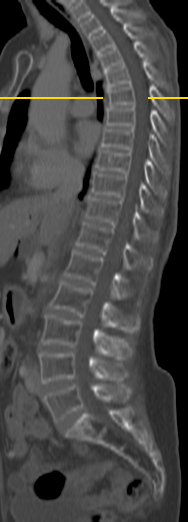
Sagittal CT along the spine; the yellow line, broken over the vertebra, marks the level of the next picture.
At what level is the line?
The line runs through the body of T6.
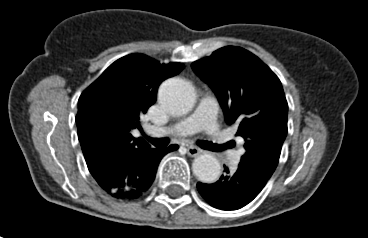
Axial CT, soft-tissue window.
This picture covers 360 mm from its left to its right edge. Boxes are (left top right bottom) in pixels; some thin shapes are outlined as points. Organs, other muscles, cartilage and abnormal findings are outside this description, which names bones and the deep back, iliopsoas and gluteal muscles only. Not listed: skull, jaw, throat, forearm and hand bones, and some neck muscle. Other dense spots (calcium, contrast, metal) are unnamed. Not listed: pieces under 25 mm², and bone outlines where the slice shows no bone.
[{"structure": "T6 vertebra", "location": "(159 157 189 189) and (154 196 190 212)"}, {"structure": "left 3rd rib", "location": "(270 66 286 84)"}, {"structure": "left 4th rib", "location": "(287 94 293 108)"}, {"structure": "left 5th rib", "location": "(288 120 292 133)"}, {"structure": "left 6th rib", "location": "(279 145 287 162)"}, {"structure": "left 7th rib", "location": "outline 271,180 269,190 260,204 243,215 210,214 198,204 190,191 191,188 203,203 214,209 235,211 252,202"}, {"structure": "right 2nd rib", "location": "(100 53 126 72)"}, {"structure": "right 3rd rib", "location": "(71 93 79 107)"}, {"structure": "right 4th rib", "location": "(68 113 73 127)"}, {"structure": "right 5th rib", "location": "(71 131 76 145)"}, {"structure": "right 6th rib", "location": "(77 154 89 178)"}, {"structure": "sternum", "location": "(173 45 198 61)"}, {"structure": "left scapula", "location": "(286 139 312 182)"}, {"structure": "right scapula", "location": "outline 45,112 50,113 57,120 49,142 75,195 63,187 64,173 51,154 47,135 52,124 44,119"}, {"structure": "left deep back muscles", "location": "(176 206 206 222)"}, {"structure": "right deep back muscles", "location": "(142 203 166 218)"}]